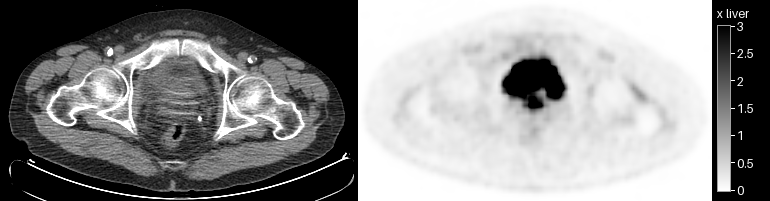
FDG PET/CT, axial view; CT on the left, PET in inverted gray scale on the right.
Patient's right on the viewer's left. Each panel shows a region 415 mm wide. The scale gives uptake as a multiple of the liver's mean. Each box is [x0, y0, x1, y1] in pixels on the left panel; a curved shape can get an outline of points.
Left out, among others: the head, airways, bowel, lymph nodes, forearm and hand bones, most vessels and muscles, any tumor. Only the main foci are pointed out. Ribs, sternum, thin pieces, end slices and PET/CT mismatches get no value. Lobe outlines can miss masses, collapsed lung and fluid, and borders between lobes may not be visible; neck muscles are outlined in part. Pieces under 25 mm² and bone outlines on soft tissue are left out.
The slice passes through the pelvis.
Anatomy and uptake:
Bladder: [147, 55, 206, 102]; peak above the display maximum of 3 x liver
Left femoral artery: [248, 55, 256, 63]
Right femoral artery: [106, 48, 112, 55]
Left femoral vein: [237, 52, 247, 62]
Right femoral vein: [115, 46, 124, 54]
Left gluteus maximus: [190, 143, 302, 178]; about 0.2 x liver
Right gluteus maximus: [43, 126, 154, 175]; about 0.2 x liver
Left iliopsoas muscle: [261, 60, 287, 94]; about 0.3 x liver
Right iliopsoas muscle: [75, 51, 101, 68]; about 0.3 x liver
Left pelvic bone: outline 185,40 206,43 217,56 244,74 231,87 229,95 246,115 255,120 254,124 216,138 223,117 225,78 201,64 198,59 202,54 198,48 192,50 194,55 184,52 182,45; about 0.4 x liver
Right pelvic bone: outline 164,40 175,40 176,52 163,56 151,67 138,70 131,79 130,113 134,132 98,115 100,110 111,106 126,92 125,81 114,66 139,55 154,42; about 0.5 x liver
Coccyx or lowest sacrum: [166, 161, 180, 168]
Left femur: [232, 76, 303, 139]; about 0.2 x liver
Right femur: [47, 67, 121, 125]; about 0.2 x liver